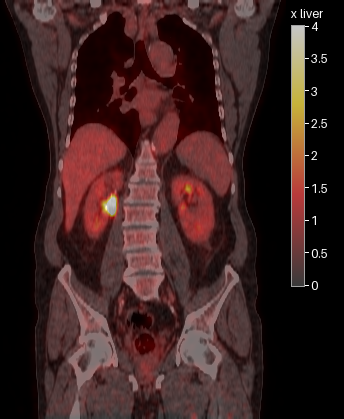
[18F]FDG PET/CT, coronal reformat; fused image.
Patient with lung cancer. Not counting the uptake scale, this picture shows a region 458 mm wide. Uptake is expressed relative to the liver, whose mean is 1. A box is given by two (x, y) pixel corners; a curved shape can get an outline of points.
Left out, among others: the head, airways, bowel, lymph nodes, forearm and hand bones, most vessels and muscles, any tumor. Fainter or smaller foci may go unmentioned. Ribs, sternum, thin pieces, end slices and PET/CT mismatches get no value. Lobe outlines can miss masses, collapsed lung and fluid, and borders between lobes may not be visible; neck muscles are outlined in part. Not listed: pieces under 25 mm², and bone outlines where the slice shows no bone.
The plane lies in the middle of the trunk.
The left kidney is at (172, 175)-(214, 240), about 1.1 x liver. The right kidney is at (84, 172)-(123, 237), about 1.2 x liver. Liver (62, 125)-(126, 230): mean uptake on this slice 1.1 times the whole liver's mean. Lower lobe of the left lung (174, 88)-(221, 143): about 0.4 x liver. The lower lobe of the right lung is at (71, 97)-(138, 152) and (127, 88)-(135, 99), about 0.4 x liver. Middle lobe of the right lung: (76, 88)-(111, 102). Upper lobe of the left lung, (158, 16)-(214, 96), about 0.3 x liver. Upper lobe of the right lung (76, 13)-(132, 90): about 0.2 x liver. Spleen, (176, 131)-(230, 196), about 0.7 x liver. Left atrium (133, 91)-(157, 108): about 0.8 x liver. Aorta, (152, 113)-(178, 152) and (151, 44)-(173, 62), about 0.8 x liver. Left iliac vein at (167, 288)-(173, 299). Pulmonary artery: (160, 66)-(174, 77) and (115, 81)-(122, 87). The left gluteus medius is at (230, 285)-(248, 340), about 0.2 x liver. Right gluteus medius, (47, 285)-(65, 349), about 0.3 x liver. The left gluteus minimus is at (216, 300)-(229, 343), about 0.3 x liver. The right gluteus minimus is at (65, 294)-(78, 346), about 0.3 x liver. The left iliopsoas muscle is at outline (161, 194) (187, 263) (189, 296) (194, 297) (201, 288) (205, 288) (206, 285) (212, 285) (213, 281) (219, 278) (220, 275) (223, 275) (224, 278) (223, 287) (219, 293) (216, 293) (209, 302) (201, 305) (196, 312) (186, 312) (179, 294) (169, 280) (164, 244) (161, 240) and (209, 378)-(212, 384), about 0.2 x liver. The right iliopsoas muscle is at outline (118, 203) (121, 209) (121, 252) (124, 262) (118, 287) (113, 296) (110, 297) (106, 312) (104, 315) (100, 315) (99, 312) (95, 312) (92, 309) (88, 302) (78, 296) (73, 284) (73, 278) (76, 278) (79, 285) (87, 288) (88, 291) (92, 291) (93, 294) (102, 293) (101, 269), about 0.3 x liver. Left iliac bone and acetabulum, outline (225, 266) (231, 266) (238, 280) (230, 288) (221, 303) (218, 315) (213, 322) (212, 340) (202, 340) (201, 337) (199, 340) (191, 340) (189, 346) (182, 350) (183, 362) (177, 365) (177, 344) (186, 319) (191, 313) (201, 310) (202, 306) (205, 306) (206, 303) (209, 303) (220, 293) (226, 280), about 0.3 x liver. The left ischiopubic ramus is at (155, 375)-(163, 387). The right iliac bone and acetabulum are at outline (64, 266) (69, 266) (69, 280) (75, 293) (85, 303) (88, 303) (95, 313) (99, 313) (105, 319) (110, 340) (116, 353) (116, 365) (112, 365) (110, 362) (108, 350) (104, 346) (95, 343) (94, 340) (91, 340) (88, 346) (85, 346) (79, 340) (81, 337) (81, 325) (75, 306) (58, 277), about 0.4 x liver. Right ischiopubic ramus: (129, 375)-(137, 390). The left clavicle is at (188, 0)-(197, 8). Right clavicle at (91, 0)-(99, 5). Left femur (180, 335)-(221, 380): about 0.2 x liver. Right femur, (69, 338)-(110, 418), about 0.2 x liver. The left humerus is at (235, 0)-(253, 18), about 0.2 x liver. Right humerus (34, 0)-(55, 21): about 0.2 x liver. Vertebrae (parts of 8 levels), (138, 0)-(150, 2) and (137, 147)-(153, 162) and (133, 166)-(159, 183) and (128, 184)-(158, 202) and (125, 206)-(157, 224) and (123, 228)-(157, 249) and (125, 250)-(161, 274) and (127, 275)-(163, 299), about 0.6 x liver. Right ribs: (94, 16)-(105, 30) and (79, 38)-(86, 43) and (72, 50)-(77, 58) and (71, 63)-(75, 71) and (71, 78)-(75, 87) and (70, 97)-(75, 105) and (68, 116)-(72, 124) and (66, 134)-(69, 146) and (59, 159)-(61, 171) and (57, 188)-(60, 196). Left ribs: (183, 19)-(195, 30) and (202, 34)-(211, 43) and (212, 50)-(216, 55) and (213, 63)-(218, 68) and (215, 78)-(219, 83) and (216, 91)-(221, 99) and (219, 106)-(223, 118) and (221, 128)-(226, 140) and (229, 153)-(232, 165) and (232, 184)-(234, 193).
Increased uptake in or close to the left kidney lies at (185, 184)-(190, 193); up to 2.5 x liver. On PET there is increased uptake at (101, 194)-(116, 215), in or next to the right kidney (peak above the display maximum of 4 x liver).